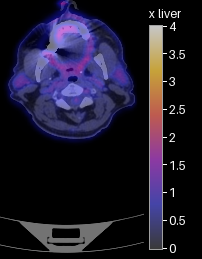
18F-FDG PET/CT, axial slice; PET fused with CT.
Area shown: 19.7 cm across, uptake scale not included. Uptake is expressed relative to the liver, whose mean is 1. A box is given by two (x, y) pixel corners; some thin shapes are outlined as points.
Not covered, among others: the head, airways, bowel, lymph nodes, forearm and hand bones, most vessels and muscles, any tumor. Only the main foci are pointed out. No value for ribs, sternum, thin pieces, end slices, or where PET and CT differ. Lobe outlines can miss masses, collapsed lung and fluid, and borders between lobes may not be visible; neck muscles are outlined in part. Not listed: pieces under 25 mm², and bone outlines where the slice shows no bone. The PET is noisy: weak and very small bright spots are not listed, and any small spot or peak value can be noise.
Level of the upper cervical spine.
[{"structure": "cervical vertebra", "location": "(61, 84)-(82, 95) and (91, 88)-(95, 93) and (53, 91)-(57, 98) and (80, 97)-(92, 107) and (57, 99)-(70, 109)", "uptake": "mean uptake 0.8 times the liver's"}]